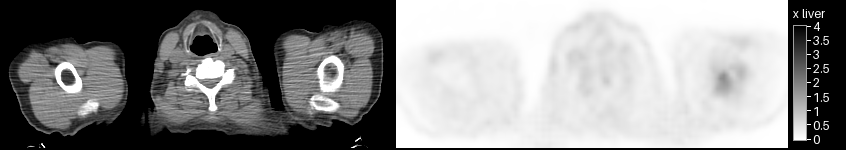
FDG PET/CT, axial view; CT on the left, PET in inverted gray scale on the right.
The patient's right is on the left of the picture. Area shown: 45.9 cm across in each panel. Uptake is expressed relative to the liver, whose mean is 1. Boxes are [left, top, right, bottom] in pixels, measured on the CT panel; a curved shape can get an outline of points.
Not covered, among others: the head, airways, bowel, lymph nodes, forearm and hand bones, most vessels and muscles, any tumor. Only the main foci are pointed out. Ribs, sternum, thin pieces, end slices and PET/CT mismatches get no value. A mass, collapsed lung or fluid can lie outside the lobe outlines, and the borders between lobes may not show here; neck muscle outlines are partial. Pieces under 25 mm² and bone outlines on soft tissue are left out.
Middle of the neck.
Left deep back muscles (part) at [219, 94, 234, 111]. Right deep back muscles (part), [182, 97, 202, 112], mean uptake 0.4 times the liver's. The left humerus is at [318, 55, 343, 93], mean uptake 1.0 times the liver's. Right humerus, [55, 62, 80, 92], mean uptake 0.2 times the liver's. Left scapula, [311, 94, 337, 110], mean uptake 0.3 times the liver's. Right scapula: [81, 101, 94, 113]. Cervical vertebrae (parts of two levels) at [197, 59, 223, 77] and [216, 68, 222, 76] and outline 229,69 233,69 232,80 222,84 215,93 214,110 209,109 209,98 199,87 185,84 184,75 187,74 205,88 212,89.